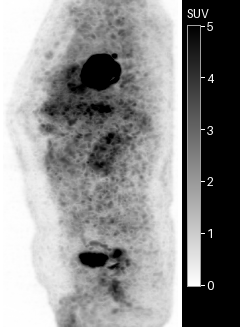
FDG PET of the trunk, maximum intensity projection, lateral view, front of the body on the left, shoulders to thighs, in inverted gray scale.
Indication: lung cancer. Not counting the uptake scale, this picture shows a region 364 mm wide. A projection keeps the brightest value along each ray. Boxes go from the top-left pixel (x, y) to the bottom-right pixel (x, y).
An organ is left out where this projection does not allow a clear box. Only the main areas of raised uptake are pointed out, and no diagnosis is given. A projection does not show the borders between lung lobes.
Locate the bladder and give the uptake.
At (74, 251) to (110, 276); peak above the display maximum of SUV 5.
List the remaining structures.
Kidney region: (81, 124) to (128, 179); peak above the display maximum of SUV 5
Increased uptake at the level of the chest covers (77, 52) to (121, 91) (peak above the display maximum of SUV 5). Focal uptake at the level of the pelvis, at (107, 262) to (119, 269): peak above the display maximum of SUV 5.
Further increased uptake at (111, 283) to (117, 293) (SUV up to 4.5 here) lies outside the named organs, though on this projection it may overlap them. There is also increased uptake at (108, 248) to (122, 261) on this projection (peak above the display maximum of SUV 5).